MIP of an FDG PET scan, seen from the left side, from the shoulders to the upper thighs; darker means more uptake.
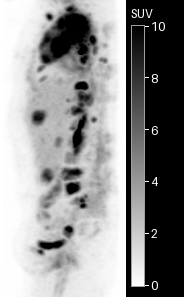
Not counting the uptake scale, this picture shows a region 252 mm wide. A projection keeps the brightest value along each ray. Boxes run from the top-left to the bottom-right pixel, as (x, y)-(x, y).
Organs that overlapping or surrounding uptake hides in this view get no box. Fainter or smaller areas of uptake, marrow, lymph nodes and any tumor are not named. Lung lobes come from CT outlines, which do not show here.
Visible uptake, head to foot:
- Liver: (21, 71)-(93, 183); around SUV 2.7 as projected
- Bladder: (32, 236)-(67, 255); peak above the display maximum of SUV 10
- Kidney region: (65, 104)-(95, 168); peak above the display maximum of SUV 10
Increased uptake at the level of the chest covers (37, 0)-(97, 107) (peak above the display maximum of SUV 10). Focal uptake at the level of the pelvis, at (64, 181)-(81, 195): peak above the display maximum of SUV 10. Focal uptake at the level of the pelvis, at (62, 224)-(74, 239): peak above the display maximum of SUV 10. A focus of increased uptake lies at the level of the pelvis, at (71, 196)-(88, 209); peak above the display maximum of SUV 10. Focal uptake at the level of the abdomen, at (60, 167)-(83, 181): peak above the display maximum of SUV 10. There is a focus of increased uptake at the level of the chest (SUV up to 6.4 here), at (98, 56)-(107, 64).
Further areas of uptake project over the abdomen or pelvis at (41, 178)-(62, 209), (30, 109)-(47, 126), (40, 167)-(55, 183), (52, 253)-(64, 269), (54, 136)-(63, 147) and (42, 211)-(51, 219); highest among them: SUV up to 9.7 here.